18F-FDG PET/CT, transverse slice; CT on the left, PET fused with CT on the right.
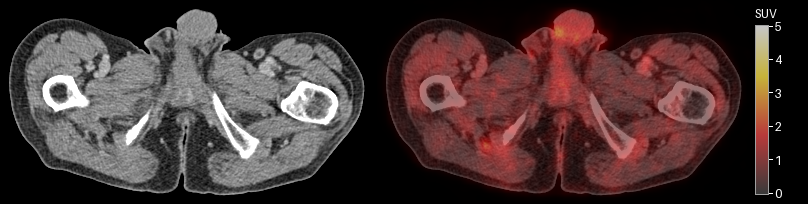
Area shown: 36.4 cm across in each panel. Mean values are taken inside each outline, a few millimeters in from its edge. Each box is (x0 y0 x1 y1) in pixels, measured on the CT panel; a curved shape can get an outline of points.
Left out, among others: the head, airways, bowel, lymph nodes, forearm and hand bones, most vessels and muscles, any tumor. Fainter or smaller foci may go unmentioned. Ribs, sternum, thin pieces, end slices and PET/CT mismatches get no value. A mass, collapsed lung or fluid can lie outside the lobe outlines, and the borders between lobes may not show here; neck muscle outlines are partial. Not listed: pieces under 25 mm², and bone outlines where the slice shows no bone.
Pelvis.
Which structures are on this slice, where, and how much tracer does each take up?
Left gluteus maximus, (210 131 326 184), SUVmean about 0.7. Right gluteus maximus, (42 122 155 178), SUVmean about 0.8. The left iliopsoas is at (285 78 295 86). Left inferior pubic (ischiopubic) ramus and ischium outline 212,93 229,118 257,139 257,146 249,157 242,157 233,146 213,106: SUVmean about 0.9. Right inferior pubic (ischiopubic) ramus and ischium: (125 113 147 144). Left femur (281 81 338 124): SUVmean about 0.6. Right femur, (43 75 89 111), SUVmean about 0.6.